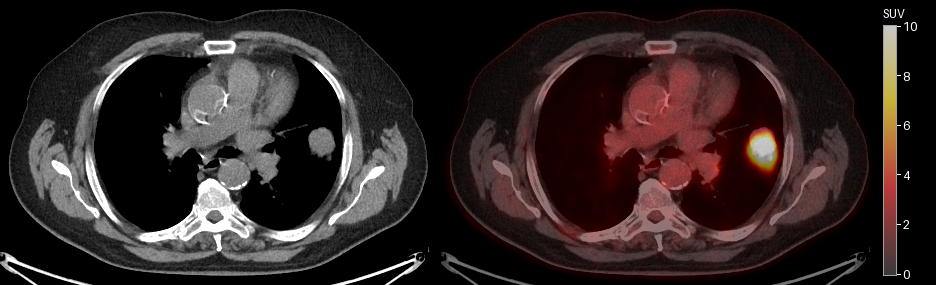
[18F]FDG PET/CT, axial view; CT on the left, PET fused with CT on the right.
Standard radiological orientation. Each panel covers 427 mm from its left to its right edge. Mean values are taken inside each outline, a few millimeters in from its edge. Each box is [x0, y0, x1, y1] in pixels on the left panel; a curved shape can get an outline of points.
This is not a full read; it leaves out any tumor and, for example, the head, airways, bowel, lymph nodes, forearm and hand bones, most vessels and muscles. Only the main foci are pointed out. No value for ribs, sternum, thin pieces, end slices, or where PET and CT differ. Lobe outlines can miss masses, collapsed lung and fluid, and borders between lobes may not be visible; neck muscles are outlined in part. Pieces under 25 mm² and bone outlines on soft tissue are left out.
The slice passes through the chest.
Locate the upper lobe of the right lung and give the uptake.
At [95, 57, 203, 177]; mean SUV 0.7.
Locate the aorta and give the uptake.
At [189, 84, 223, 114] and [218, 160, 249, 188]; mean SUV 2.3.
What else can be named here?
Left ribs: [316, 63, 344, 103] and [338, 136, 351, 190] and [233, 207, 253, 230] and [268, 225, 313, 240]
Left scapula: outline 379,166 383,167 383,170 363,184 355,202 332,223 329,223 333,215 343,211 353,202 359,192 361,183 372,169
Sternum: [204, 40, 235, 54]
Pulmonary artery: outline 236,60 248,61 260,72 260,80 250,93 244,110 249,126 259,138 262,152 270,161 269,167 250,161 233,134 205,145 183,148 174,145 175,139 184,131 222,110 229,89 221,70; mean SUV 2.2
Heart muscle: [262, 77, 293, 115]; mean SUV 1.4
Right scapula: outline 53,161 63,164 69,170 73,186 78,191 81,199 88,206 97,210 97,216 77,197 69,177 58,172 52,164
Lower lobe of the right lung: [102, 160, 197, 230]; mean SUV 0.9
Left paraspinal muscles: [223, 233, 258, 251]; mean SUV 0.8
Right ribs: outline 132,58 135,59 110,84 94,110 93,105 105,81 121,65 and outline 87,162 90,162 103,197 118,223 109,217 98,201 87,173 and outline 193,207 196,211 195,217 174,238 149,241 139,237 141,234 177,225 191,213
Lower lobe of the left lung: [241, 171, 334, 230]; mean SUV 0.8
Vertebrae (parts of two levels): [207, 180, 220, 186] and [180, 180, 248, 240] and [214, 234, 220, 249]; mean SUV 1.2
Right paraspinal muscles: [175, 232, 213, 251]; mean SUV 1.0
Upper lobe of the left lung: [270, 57, 342, 176]; mean SUV 0.8 outside the focus
A focus of increased uptake lies in the upper lobe of the left lung, at [304, 130, 337, 172]; peak above the display maximum of SUV 10. There is a focus of increased uptake in the chest, left of the midline, next to the upper lobe of the left lung and the lower lobe of the left lung (SUV up to 4.4 here), at [273, 164, 278, 171].